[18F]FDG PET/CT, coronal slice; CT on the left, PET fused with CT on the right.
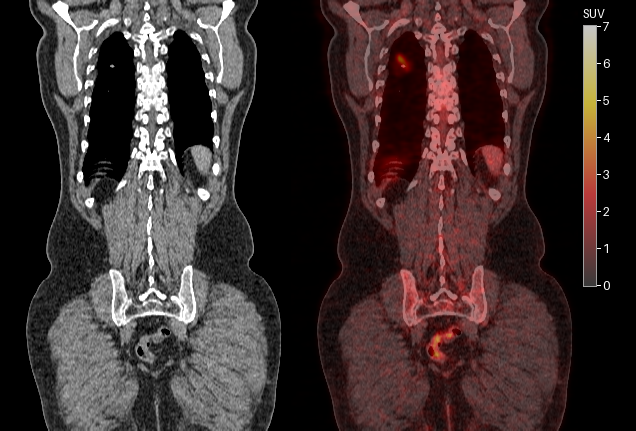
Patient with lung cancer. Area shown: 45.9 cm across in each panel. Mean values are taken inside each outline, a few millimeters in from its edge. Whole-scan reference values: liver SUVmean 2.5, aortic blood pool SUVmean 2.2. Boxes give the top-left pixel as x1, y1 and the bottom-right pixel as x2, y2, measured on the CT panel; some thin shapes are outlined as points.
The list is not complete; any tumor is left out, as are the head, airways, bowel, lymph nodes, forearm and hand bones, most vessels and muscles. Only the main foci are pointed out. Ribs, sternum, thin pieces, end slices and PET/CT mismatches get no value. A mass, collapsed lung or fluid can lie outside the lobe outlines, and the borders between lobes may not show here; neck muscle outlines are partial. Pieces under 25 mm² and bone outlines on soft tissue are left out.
The plane lies in the back part of the trunk.
[{"structure": "left lower lobe", "location": "x1=166 y1=41 x2=212 y2=158", "uptake": "SUVmean 0.6, well below the liver"}, {"structure": "right lower lobe", "location": "x1=82 y1=64 x2=134 y2=179", "uptake": "SUVmean 0.7, well below the liver"}, {"structure": "left upper lobe", "location": "x1=174 y1=32 x2=193 y2=46"}, {"structure": "right upper lobe", "location": "x1=96 y1=32 x2=132 y2=83", "uptake": "SUVmean 0.7, well below the liver"}, {"structure": "spleen", "location": "x1=191 y1=144 x2=210 y2=173", "uptake": "SUVmean 1.9, below the liver"}, {"structure": "left deep back muscles", "location": "x1=154 y1=176 x2=196 y2=284 and x1=150 y1=0 x2=168 y2=29", "uptake": "SUVmean 0.9"}, {"structure": "right deep back muscles", "location": "x1=105 y1=174 x2=147 y2=291 and x1=122 y1=0 x2=143 y2=31", "uptake": "SUVmean 0.8"}, {"structure": "left gluteus maximus", "location": "x1=172 y1=283 x2=263 y2=430", "uptake": "SUVmean 0.6"}, {"structure": "right gluteus maximus", "location": "x1=51 y1=296 x2=134 y2=430", "uptake": "SUVmean 0.6"}, {"structure": "left gluteus medius", "location": "x1=194 y1=270 x2=210 y2=304", "uptake": "SUVmean 0.8"}, {"structure": "right gluteus medius", "location": "x1=90 y1=272 x2=111 y2=310", "uptake": "SUVmean 0.7"}, {"structure": "left ilium", "location": "x1=178 y1=264 x2=195 y2=323", "uptake": "SUVmean 1.5"}, {"structure": "right ilium", "location": "x1=110 y1=270 x2=126 y2=325", "uptake": "SUVmean 1.8"}, {"structure": "sacrum", "location": "x1=122 y1=289 x2=182 y2=323", "uptake": "SUVmean 1.2"}, {"structure": "left scapula", "location": "outline 225,0 231,0 233,5 226,18 220,22 217,28 222,66 221,78 218,81 217,77 221,68 218,37 211,27 200,27 197,21 215,26 221,18", "uptake": "SUVmean 1.2"}, {"structure": "right scapula", "location": "outline 55,2 66,4 67,14 76,28 88,26 93,21 96,21 93,27 81,29 78,34 75,70 81,84 79,89 74,74 73,61 77,44 77,32 70,23 63,20 54,10", "uptake": "SUVmean 1.1"}, {"structure": "vertebrae (parts of 17 levels)", "location": "x1=144 y1=2 x2=149 y2=10 and x1=144 y1=13 x2=148 y2=21 and x1=124 y1=19 x2=130 y2=25 and x1=140 y1=22 x2=153 y2=33 and x1=150 y1=30 x2=167 y2=42 and x1=132 y1=34 x2=147 y2=44 and x1=154 y1=43 x2=158 y2=57 and x1=140 y1=45 x2=144 y2=59 and x1=140 y1=66 x2=160 y2=80 and x1=140 y1=82 x2=162 y2=96 and x1=141 y1=99 x2=163 y2=111 and x1=142 y1=114 x2=147 y2=123 and x1=156 y1=114 x2=162 y2=123 and x1=138 y1=127 x2=148 y2=149 and x1=154 y1=129 x2=164 y2=149 and x1=136 y1=148 x2=167 y2=170 and x1=160 y1=167 x2=165 y2=179 and x1=138 y1=169 x2=141 y2=177 and x1=147 y1=174 x2=153 y2=188 and x1=160 y1=189 x2=162 y2=192 and x1=148 y1=195 x2=151 y2=209 and x1=147 y1=217 x2=150 y2=233 and x1=148 y1=238 x2=151 y2=254 and x1=149 y1=255 x2=153 y2=269 and x1=149 y1=275 x2=153 y2=284", "uptake": "SUVmean 1.7"}, {"structure": "right ribs", "location": "x1=97 y1=21 x2=116 y2=35 and x1=124 y1=32 x2=130 y2=38 and x1=134 y1=47 x2=139 y2=55 and x1=89 y1=49 x2=95 y2=57 and x1=136 y1=62 x2=140 y2=72 and x1=87 y1=66 x2=93 y2=74 and x1=137 y1=77 x2=140 y2=89 and x1=85 y1=81 x2=92 y2=89 and x1=137 y1=94 x2=140 y2=106 and x1=84 y1=97 x2=90 y2=108 and x1=135 y1=111 x2=141 y2=119 and x1=84 y1=116 x2=89 y2=126 and x1=134 y1=127 x2=139 y2=136 and x1=81 y1=141 x2=87 y2=151 and x1=132 y1=148 x2=136 y2=156 and x1=77 y1=171 x2=82 y2=181 and x1=116 y1=180 x2=123 y2=190 and x1=86 y1=199 x2=92 y2=205"}, {"structure": "left ribs", "location": "x1=166 y1=28 x2=175 y2=35 and x1=190 y1=34 x2=201 y2=42 and x1=160 y1=45 x2=166 y2=53 and x1=202 y1=54 x2=208 y2=63 and x1=159 y1=62 x2=164 y2=72 and x1=205 y1=73 x2=212 y2=81 and x1=160 y1=77 x2=164 y2=87 and x1=209 y1=90 x2=214 y2=98 and x1=163 y1=94 x2=166 y2=104 and x1=163 y1=109 x2=168 y2=121 and x1=211 y1=111 x2=215 y2=121 and x1=164 y1=127 x2=170 y2=136 and x1=213 y1=137 x2=218 y2=145 and x1=169 y1=148 x2=175 y2=164 and x1=213 y1=163 x2=217 y2=173 and x1=197 y1=189 x2=208 y2=198"}]
There is a focus of increased uptake in the right lung field, in or next to the right upper lobe (peak SUV 4.0 in this picture), at x1=107 y1=56 x2=111 y2=61.